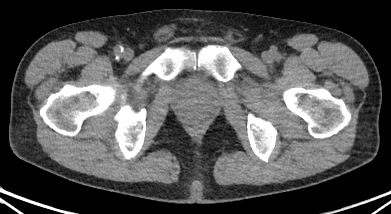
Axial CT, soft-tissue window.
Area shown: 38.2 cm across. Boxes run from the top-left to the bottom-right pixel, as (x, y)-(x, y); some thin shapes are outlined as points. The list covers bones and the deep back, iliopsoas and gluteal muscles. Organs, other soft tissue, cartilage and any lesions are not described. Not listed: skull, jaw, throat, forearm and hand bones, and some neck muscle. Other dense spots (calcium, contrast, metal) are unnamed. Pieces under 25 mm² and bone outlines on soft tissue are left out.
Pelvic level.
Left pubic bone at (199, 46)-(238, 81). The left ischium is at (247, 114)-(276, 161). Right ischium at (115, 109)-(145, 158). Right pubic bone at (143, 49)-(192, 80). Left femur: (282, 87)-(350, 137). Right femur: (40, 84)-(118, 135). Left gluteus maximus at (217, 141)-(347, 184). Right gluteus maximus at (42, 134)-(176, 182). The left iliopsoas is at (284, 57)-(312, 82). The right iliopsoas is at (84, 56)-(111, 77).